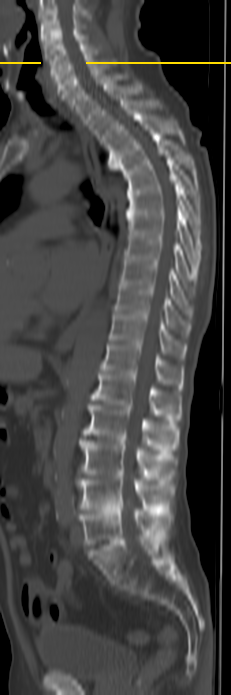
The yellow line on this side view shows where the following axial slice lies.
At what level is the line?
The line crosses the C5 vertebral body.
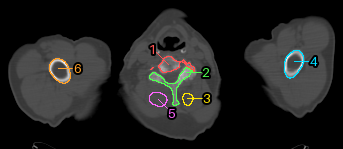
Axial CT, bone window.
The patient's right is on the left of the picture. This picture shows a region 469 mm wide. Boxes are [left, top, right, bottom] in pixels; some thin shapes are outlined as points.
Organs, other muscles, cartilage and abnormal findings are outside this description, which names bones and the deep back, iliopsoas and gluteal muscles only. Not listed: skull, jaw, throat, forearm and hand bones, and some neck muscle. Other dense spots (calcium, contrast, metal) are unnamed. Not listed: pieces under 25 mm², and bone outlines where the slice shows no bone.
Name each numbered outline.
1: C5 vertebra
2: C6 vertebra
3: left deep back muscles (part)
4: left humerus
5: right deep back muscles (part)
6: right humerus